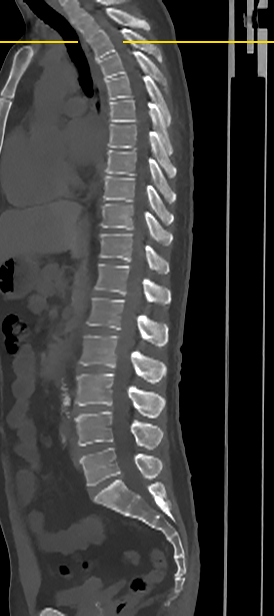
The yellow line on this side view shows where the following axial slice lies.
Level: T3.
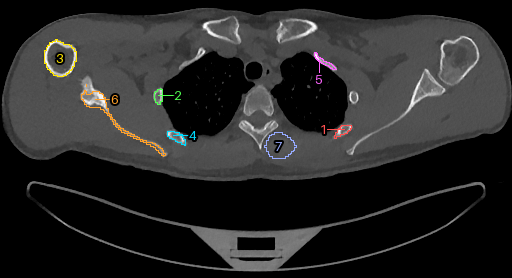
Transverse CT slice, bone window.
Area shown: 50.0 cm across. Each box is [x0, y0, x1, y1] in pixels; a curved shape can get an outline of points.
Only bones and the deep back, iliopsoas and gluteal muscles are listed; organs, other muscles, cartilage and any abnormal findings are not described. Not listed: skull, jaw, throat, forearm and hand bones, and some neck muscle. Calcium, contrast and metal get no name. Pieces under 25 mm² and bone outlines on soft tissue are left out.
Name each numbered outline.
1: left 3rd rib
2: right 2nd rib
3: right humerus
4: right 3rd rib
5: left 1st rib
6: right scapula
7: left deep back muscles
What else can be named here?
T3 vertebra: [241, 90, 274, 116] and outline 239,123 256,131 261,131 273,123 277,123 278,126 263,140 259,152 250,136 239,129
Part of T4: [241, 122, 249, 126]
Left 2nd rib: [349, 91, 357, 104]
Right 1st rib: [178, 44, 205, 70]
Left clavicle: [278, 18, 314, 43]
Right clavicle: [206, 16, 240, 43]
Left humerus: [439, 36, 479, 84]
Left scapula: outline 425,70 440,77 446,90 441,95 422,99 403,119 362,141 352,155 348,153 359,140 395,122 408,109
Right deep back muscles: [223, 132, 254, 161]